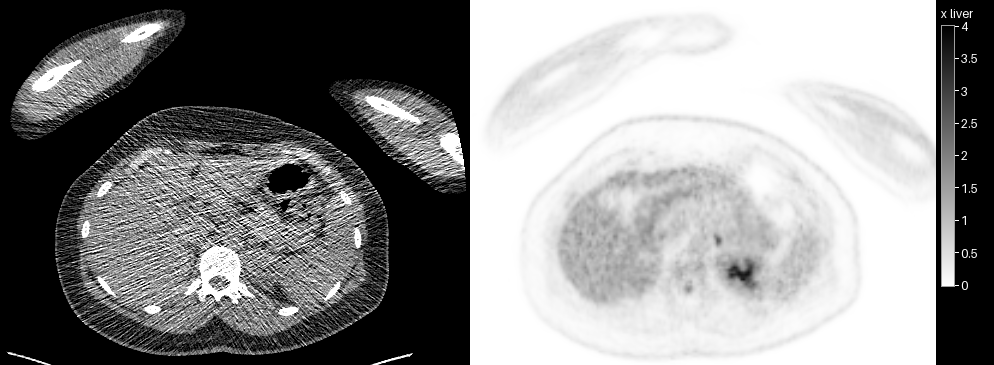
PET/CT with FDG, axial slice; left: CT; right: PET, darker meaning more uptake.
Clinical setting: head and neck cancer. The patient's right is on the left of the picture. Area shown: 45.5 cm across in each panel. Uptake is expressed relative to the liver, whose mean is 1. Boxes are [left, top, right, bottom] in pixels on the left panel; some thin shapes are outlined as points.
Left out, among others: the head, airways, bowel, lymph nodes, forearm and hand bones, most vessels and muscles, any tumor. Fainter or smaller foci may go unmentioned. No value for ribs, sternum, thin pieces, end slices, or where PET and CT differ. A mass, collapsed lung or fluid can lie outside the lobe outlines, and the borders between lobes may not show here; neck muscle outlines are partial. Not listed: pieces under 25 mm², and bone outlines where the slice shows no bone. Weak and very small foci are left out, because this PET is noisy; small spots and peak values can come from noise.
Abdominal level.
[{"structure": "left adrenal gland", "location": "[249, 235, 254, 245]"}, {"structure": "right adrenal gland", "location": "[190, 251, 194, 263]"}, {"structure": "left kidney", "location": "[253, 254, 261, 276]"}, {"structure": "liver", "location": "[89, 155, 283, 303]", "uptake": "here 1.1 times the whole liver's mean"}, {"structure": "pancreas", "location": "[249, 208, 306, 245]", "uptake": "mean uptake 1.0 times the liver's"}, {"structure": "spleen", "location": "[262, 200, 351, 305]", "uptake": "mean uptake 0.8 times the liver's outside the focus"}, {"structure": "stomach", "location": "[262, 161, 315, 203]", "uptake": "mean uptake 0.2 times the liver's"}, {"structure": "aorta", "location": "[219, 226, 240, 246]", "uptake": "mean uptake 0.8 times the liver's"}, {"structure": "inferior vena cava", "location": "[189, 229, 206, 246]"}, {"structure": "left deep back muscles", "location": "[222, 299, 279, 332]", "uptake": "mean uptake 0.3 times the liver's"}, {"structure": "right deep back muscles", "location": "[159, 298, 213, 329]", "uptake": "mean uptake 0.3 times the liver's"}, {"structure": "vertebra", "location": "[197, 247, 239, 303]", "uptake": "mean uptake 0.9 times the liver's"}, {"structure": "right ribs", "location": "[99, 182, 110, 194] and [82, 222, 88, 237] and [99, 277, 112, 294] and [185, 279, 199, 293] and [145, 305, 160, 312]"}, {"structure": "left ribs", "location": "[340, 191, 349, 203] and [354, 229, 359, 247] and [325, 284, 339, 299] and [240, 284, 252, 296] and [279, 307, 296, 315]"}]
Focal uptake over the spleen, at [257, 260, 285, 287]: peak uptake 3.7 times the liver's mean. A focus of increased uptake lies over the left adrenal gland, at [246, 237, 250, 243]; peak uptake 2.5 times the liver's mean.